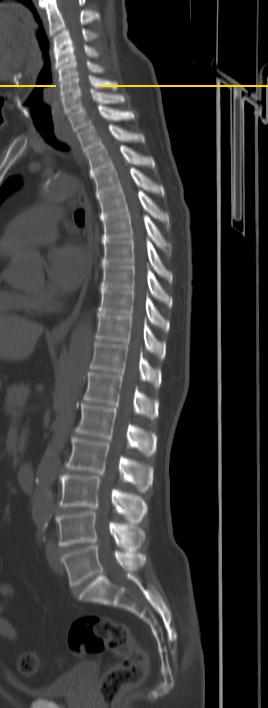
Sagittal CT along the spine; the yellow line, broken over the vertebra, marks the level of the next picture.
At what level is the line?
The slice is at C6.
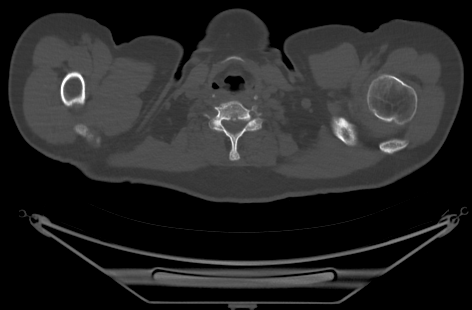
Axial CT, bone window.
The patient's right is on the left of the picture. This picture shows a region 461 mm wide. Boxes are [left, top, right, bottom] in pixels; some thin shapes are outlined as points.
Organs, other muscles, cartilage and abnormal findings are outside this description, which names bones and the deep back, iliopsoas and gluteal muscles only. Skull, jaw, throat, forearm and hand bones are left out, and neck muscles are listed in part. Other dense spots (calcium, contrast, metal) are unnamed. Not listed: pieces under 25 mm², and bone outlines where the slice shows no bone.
C6 vertebra at outline 233,101 246,109 254,106 260,114 257,116 251,110 249,119 221,120 223,127 232,134 247,124 260,126 246,130 237,139 237,159 229,157 232,147 229,137 223,131 211,128 205,116 214,118 216,107. Part of C7: [249, 118, 262, 125]. The left clavicle is at [332, 118, 357, 145]. Left humerus: [367, 74, 417, 124]. Right humerus at [60, 71, 85, 107]. Left scapula at [380, 138, 406, 153]. Right scapula at [75, 125, 88, 136]. Left deep back muscles (part): [242, 135, 273, 162]. Right deep back muscles (part): [195, 134, 223, 158].